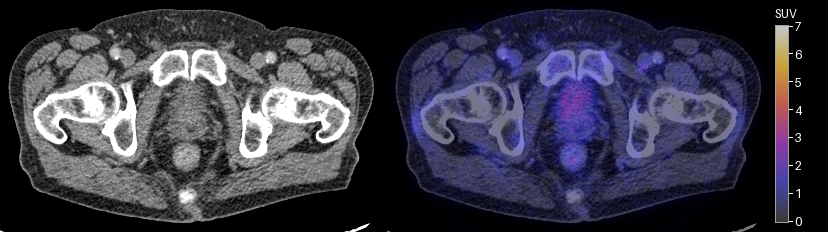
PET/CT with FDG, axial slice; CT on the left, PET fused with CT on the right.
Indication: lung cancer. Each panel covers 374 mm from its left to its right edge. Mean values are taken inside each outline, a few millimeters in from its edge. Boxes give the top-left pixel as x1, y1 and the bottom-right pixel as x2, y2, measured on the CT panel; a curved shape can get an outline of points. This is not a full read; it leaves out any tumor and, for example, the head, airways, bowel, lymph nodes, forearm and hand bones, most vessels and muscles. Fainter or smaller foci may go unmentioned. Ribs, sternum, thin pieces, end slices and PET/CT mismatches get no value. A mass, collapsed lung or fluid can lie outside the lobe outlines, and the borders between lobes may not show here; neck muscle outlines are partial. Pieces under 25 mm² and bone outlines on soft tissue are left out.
Pelvis.
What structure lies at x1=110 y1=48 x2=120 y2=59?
Right femoral artery.
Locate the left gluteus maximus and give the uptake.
At x1=213 y1=148 x2=340 y2=197; SUVmean about 0.5.
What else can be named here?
Right gluteus maximus: x1=38 y1=145 x2=161 y2=205; SUVmean about 0.5
Coccyx or lowest sacrum: x1=179 y1=188 x2=195 y2=202
Right iliopsoas: x1=73 y1=54 x2=108 y2=76; SUVmean about 0.7
Left femur: x1=261 y1=85 x2=349 y2=142; SUVmean about 0.4
Right femoral vein: x1=121 y1=51 x2=134 y2=65
Left iliopsoas: x1=279 y1=61 x2=312 y2=87; SUVmean about 0.8
Urinary bladder: x1=176 y1=82 x2=202 y2=104; peak SUV 2.4 in this picture
Left pubic bone: x1=192 y1=49 x2=226 y2=85; SUVmean about 1.2
Right femur: x1=34 y1=80 x2=119 y2=142; SUVmean about 0.4
Left ischium: x1=239 y1=103 x2=272 y2=157; SUVmean about 0.6
Left femoral artery: x1=266 y1=52 x2=275 y2=63
Right acetabulum and ischium: x1=102 y1=83 x2=137 y2=156; SUVmean about 0.6
Right pubic bone: x1=150 y1=51 x2=188 y2=85; SUVmean about 1.3
Left femoral vein: x1=250 y1=52 x2=265 y2=68